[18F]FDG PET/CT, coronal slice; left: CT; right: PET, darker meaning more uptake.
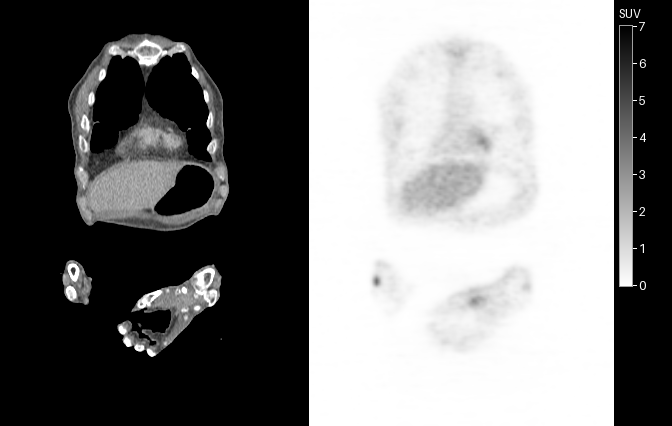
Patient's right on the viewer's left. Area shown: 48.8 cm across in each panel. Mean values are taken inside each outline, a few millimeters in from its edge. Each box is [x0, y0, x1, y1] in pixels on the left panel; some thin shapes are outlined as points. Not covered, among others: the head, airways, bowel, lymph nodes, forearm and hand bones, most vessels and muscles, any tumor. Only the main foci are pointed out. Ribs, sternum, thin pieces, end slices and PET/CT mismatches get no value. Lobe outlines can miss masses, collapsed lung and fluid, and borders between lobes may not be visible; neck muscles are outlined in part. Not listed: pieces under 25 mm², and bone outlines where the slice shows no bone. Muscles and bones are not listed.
The plane lies in the front part of the trunk.
On this slice:
Liver: [90, 161, 182, 209]; SUVmean about 2.0
Right middle lobe: [91, 116, 135, 151]; SUVmean about 0.3
Left upper lobe: [146, 54, 209, 159]; SUVmean about 0.4
Right upper lobe: [94, 58, 142, 117]; SUVmean about 0.3
Stomach: [156, 163, 215, 213]; SUVmean about 0.4
Myocardium: [171, 135, 180, 145]
Right ventricle: [141, 126, 172, 147]